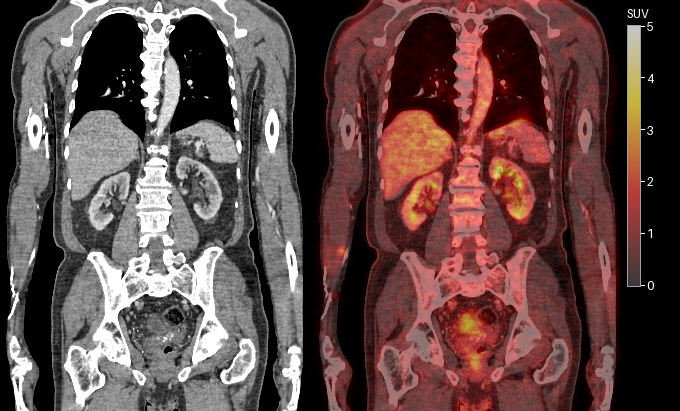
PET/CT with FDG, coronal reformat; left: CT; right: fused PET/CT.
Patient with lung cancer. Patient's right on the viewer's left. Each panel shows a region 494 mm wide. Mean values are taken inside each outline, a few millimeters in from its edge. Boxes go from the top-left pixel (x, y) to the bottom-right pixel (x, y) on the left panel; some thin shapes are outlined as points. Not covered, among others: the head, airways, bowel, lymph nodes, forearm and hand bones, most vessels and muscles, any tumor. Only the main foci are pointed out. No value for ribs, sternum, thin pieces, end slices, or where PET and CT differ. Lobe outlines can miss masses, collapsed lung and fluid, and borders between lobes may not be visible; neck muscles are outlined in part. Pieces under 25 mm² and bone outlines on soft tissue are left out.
The plane lies in the back part of the trunk.
Right adrenal at (132, 151) to (139, 161). Bladder at (150, 325) to (159, 329). Left kidney, outline (182, 156) (202, 163) (212, 172) (220, 189) (221, 201) (214, 216) (210, 218) (201, 218) (193, 207) (194, 202) (201, 206) (207, 206) (210, 203) (209, 191) (202, 172) (189, 165) (185, 170) (184, 177) (180, 178) (176, 175) (175, 167) (178, 159), mean SUV 2.2. The right kidney is at (89, 172) to (129, 229), mean SUV 2.5. Liver (68, 110) to (137, 200): mean SUV 2.3. The lower lobe of the left lung is at (169, 15) to (233, 131), mean SUV 0.6. The lower lobe of the right lung is at (69, 39) to (144, 139), mean SUV 0.6. Upper lobe of the right lung (79, 12) to (141, 68): mean SUV 0.4. The pancreas is at (197, 151) to (202, 156). Spleen, (176, 121) to (236, 162), mean SUV 1.6. Stomach with its contents at (177, 134) to (186, 140). The aorta is at (156, 56) to (179, 136), mean SUV 2.1. Portal or splenic vein at (194, 141) to (201, 148). Left paraspinal muscles (162, 0) to (179, 11): mean SUV 1.3. The right paraspinal muscles are at (133, 0) to (155, 10), mean SUV 1.1. Left gluteus maximus: (234, 394) to (240, 403). The left gluteus medius is at (215, 256) to (252, 336), mean SUV 0.6. Right gluteus medius (65, 260) to (97, 346): mean SUV 0.7. Left gluteus minimus at (220, 318) to (233, 332). Right gluteus minimus: outline (100, 303) (102, 304) (103, 312) (92, 336) (78, 344) (74, 344) (77, 339) (84, 336) (97, 318) (97, 310). Left psoas muscle (170, 187) to (196, 248): mean SUV 0.7. The right psoas muscle is at (112, 193) to (137, 265), mean SUV 0.7. The left iliac bone and acetabulum are at (192, 247) to (226, 363), mean SUV 1.0. Left ischiopubic ramus and ischium (178, 367) to (189, 381): mean SUV 1.3. The right iliac bone and acetabulum are at (87, 251) to (129, 366), mean SUV 0.9. Right ischiopubic ramus and ischium: (133, 369) to (145, 384). Sacrum (121, 264) to (195, 304): mean SUV 1.3. Left femur, (221, 339) to (254, 383) and (216, 340) to (221, 348), mean SUV 0.6. Right femur (64, 339) to (111, 405): mean SUV 0.7. The left humerus is at (265, 108) to (278, 152), mean SUV 0.8. Right humerus, (27, 112) to (41, 148), mean SUV 0.6. The left scapula is at outline (210, 0) (230, 0) (225, 2) (225, 9) (233, 14) (235, 17) (235, 25) (245, 29) (245, 34) (236, 37) (233, 17) (222, 10) (215, 1), mean SUV 1.2. Right scapula, outline (71, 0) (83, 0) (86, 2) (107, 0) (101, 5) (88, 9) (73, 24) (72, 41) (69, 46) (65, 46) (61, 43) (61, 39) (71, 33) (72, 23) (82, 12) (80, 7) (72, 3), mean SUV 0.8. Vertebrae (parts of 16 levels), (154, 2) to (161, 10) and (137, 7) to (178, 21) and (146, 21) to (167, 42) and (140, 44) to (165, 57) and (140, 57) to (162, 71) and (141, 73) to (160, 85) and (141, 87) to (158, 100) and (142, 103) to (156, 109) and (149, 112) to (153, 115) and (149, 117) to (153, 119) and (162, 146) to (165, 148) and (160, 149) to (167, 154) and (147, 157) to (165, 164) and (138, 167) to (169, 185) and (137, 185) to (170, 208) and (137, 211) to (169, 231) and (138, 234) to (155, 246) and (162, 235) to (172, 244) and (163, 249) to (184, 263) and (129, 253) to (148, 267), mean SUV 1.8. Right ribs at outline (113, 7) (128, 7) (132, 9) (135, 14) (125, 11) (115, 11) (107, 13) (96, 20) (107, 9) (112, 9) and (138, 23) to (146, 30) and (81, 31) to (90, 45) and (74, 56) to (80, 70) and (72, 80) to (76, 91) and (69, 99) to (73, 111) and (65, 123) to (68, 136) and (65, 146) to (67, 158) and (67, 179) to (69, 188). The left ribs are at outline (190, 7) (196, 7) (197, 9) (200, 9) (201, 11) (208, 14) (210, 18) (198, 12) (182, 13) (182, 11) (184, 11) (185, 9) (189, 9) and (166, 24) to (173, 32) and (217, 30) to (226, 45) and (227, 54) to (231, 66) and (229, 76) to (233, 88) and (232, 97) to (236, 109) and (234, 118) to (238, 130) and (237, 141) to (240, 152) and (237, 168) to (239, 177).